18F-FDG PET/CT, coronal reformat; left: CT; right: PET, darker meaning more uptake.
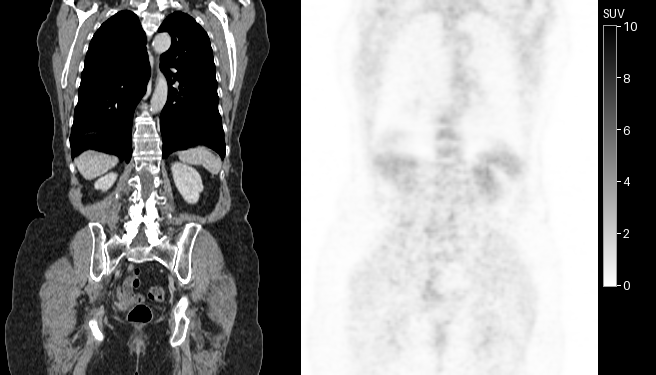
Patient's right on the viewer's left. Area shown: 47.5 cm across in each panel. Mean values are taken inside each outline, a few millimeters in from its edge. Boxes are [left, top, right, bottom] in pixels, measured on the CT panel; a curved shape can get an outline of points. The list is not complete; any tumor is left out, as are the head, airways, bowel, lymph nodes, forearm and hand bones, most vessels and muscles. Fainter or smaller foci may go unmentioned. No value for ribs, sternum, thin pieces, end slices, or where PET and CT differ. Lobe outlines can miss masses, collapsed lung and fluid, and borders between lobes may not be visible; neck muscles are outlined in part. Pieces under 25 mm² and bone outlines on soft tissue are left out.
The plane lies in the middle of the trunk.
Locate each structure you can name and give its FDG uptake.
Anatomy and uptake:
Left kidney: [171, 163, 203, 203]; SUVmean about 2.3
Right kidney: [94, 172, 117, 190]
Liver: [74, 150, 117, 179]; SUVmean about 2.3
Left lower lobe: [159, 64, 224, 158]; SUVmean about 0.3
Right lower lobe: [70, 56, 149, 162]; SUVmean about 0.3
Left upper lobe: [159, 11, 215, 87]; SUVmean about 0.4
Right upper lobe: [82, 11, 146, 78]; SUVmean about 0.4
Spleen: [177, 146, 221, 173]; SUVmean about 2.1
Aorta: [149, 75, 167, 113] and [152, 34, 170, 53]; SUVmean about 1.4
Right deep back muscles: [112, 212, 123, 222]
Left gluteus maximus: outline 226,287 229,287 233,292 233,320 220,347 219,363 214,374 201,374 196,365 196,356 200,352 211,349 223,331 223,326 213,314 211,306 216,292; SUVmean about 0.7
Right gluteus maximus: [42, 259, 76, 374]; SUVmean about 0.7
Left gluteus medius: [193, 232, 225, 293]; SUVmean about 0.9
Right gluteus medius: [68, 225, 90, 282]; SUVmean about 0.9
Left psoas: [163, 169, 172, 198]
Right psoas: [124, 167, 130, 177]
Left ilium: [173, 223, 201, 284]; SUVmean about 1.1
Left hip bone: [170, 296, 189, 346]; SUVmean about 0.9
Right ilium: [88, 221, 105, 280]; SUVmean about 1.0
Right ischium: [89, 319, 102, 342]
Sacrum: [104, 234, 176, 273]; SUVmean about 1.0
Left scapula: outline 210,0 214,0 217,6 223,7 228,31 233,37 235,72 233,85 230,89 231,71 224,30 219,19 209,8 and [238, 0, 248, 5]; SUVmean about 1.1
Right scapula: outline 93,4 96,6 94,12 85,18 78,28 63,87 61,83 63,67 79,25 76,9 88,11 and [63, 0, 73, 5]; SUVmean about 1.5
Vertebrae (parts of 12 levels): [157, 0, 165, 3] and [131, 0, 146, 8] and [159, 0, 172, 10] and [141, 13, 159, 27] and [143, 26, 155, 33] and [137, 112, 150, 121] and [134, 122, 156, 136] and [132, 139, 160, 155] and [134, 157, 160, 173] and [129, 176, 139, 186] and [154, 176, 158, 186] and [129, 189, 142, 218] and [146, 191, 164, 218] and [115, 193, 119, 198] and outline 131,204 134,219 138,216 146,216 151,219 154,208 156,208 158,216 163,218 159,220 154,218 151,230 148,230 144,220 138,222 134,230 131,230 129,228 129,221 131,220 129,206 and [165, 214, 170, 216] and [124, 221, 136, 237] and [145, 221, 161, 237]; SUVmean about 1.7
Right ribs: [106, 9, 115, 16] and [135, 11, 139, 14] and [94, 24, 99, 29] and [87, 34, 92, 38] and [84, 45, 87, 51] and [79, 62, 83, 72] and [76, 79, 80, 87] and [74, 96, 76, 106] and [70, 118, 72, 126] and [66, 139, 69, 147] and [70, 165, 72, 171]
Left ribs: [171, 2, 181, 8] and [196, 17, 203, 23] and [207, 32, 212, 38] and [211, 43, 215, 51] and [214, 58, 217, 65] and [216, 73, 219, 81] and [218, 88, 221, 96] and [218, 105, 221, 115] and [222, 124, 226, 132] and [226, 146, 228, 155] and [220, 171, 223, 177]